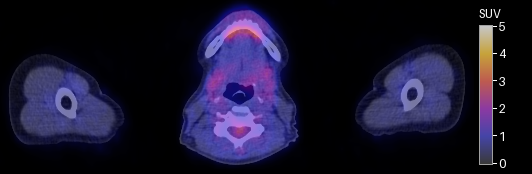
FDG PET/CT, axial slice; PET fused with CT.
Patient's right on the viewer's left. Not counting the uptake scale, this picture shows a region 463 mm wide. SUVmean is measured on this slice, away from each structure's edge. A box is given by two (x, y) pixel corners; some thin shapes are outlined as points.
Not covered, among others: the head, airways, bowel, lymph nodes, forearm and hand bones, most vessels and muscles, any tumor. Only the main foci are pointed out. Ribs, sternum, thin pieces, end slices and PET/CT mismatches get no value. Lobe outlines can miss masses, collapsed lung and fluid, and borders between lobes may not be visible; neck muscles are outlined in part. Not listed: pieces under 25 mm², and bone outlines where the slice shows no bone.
Level of the middle cervical spine.
| Structure | Location | Uptake |
|---|---|---|
| left humerus | (401, 78)-(423, 110) | SUVmean 0.6 |
| right humerus | (56, 88)-(76, 118) | SUVmean 0.5 |
| cervical vertebrae (parts of two levels) | (233, 106)-(249, 111) and (214, 112)-(262, 147) | - |